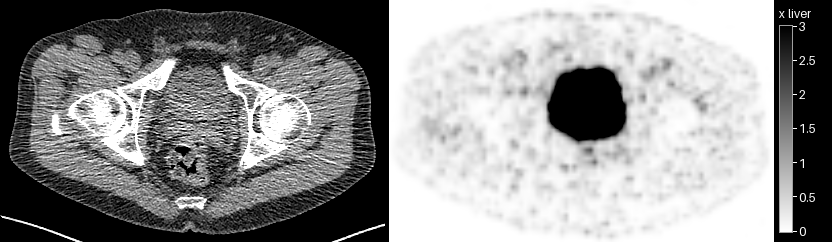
FDG PET/CT, axial slice; left: CT; right: PET, darker meaning more uptake.
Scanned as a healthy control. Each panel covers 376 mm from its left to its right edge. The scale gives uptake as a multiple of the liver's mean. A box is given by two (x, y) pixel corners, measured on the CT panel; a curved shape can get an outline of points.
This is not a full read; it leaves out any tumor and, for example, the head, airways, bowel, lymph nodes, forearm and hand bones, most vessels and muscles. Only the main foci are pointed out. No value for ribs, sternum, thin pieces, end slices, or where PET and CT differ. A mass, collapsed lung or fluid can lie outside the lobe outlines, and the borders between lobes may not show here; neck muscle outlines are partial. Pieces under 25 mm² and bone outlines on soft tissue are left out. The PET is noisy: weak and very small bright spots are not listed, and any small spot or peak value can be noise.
Pelvis.
Urinary bladder, (167, 67)-(226, 104), peak above 3 times the liver's mean, the top of the scale. Left femoral artery at (269, 54)-(282, 66). The right femoral artery is at (112, 51)-(123, 63). The left femoral vein is at (252, 56)-(269, 75), mean uptake 0.6 times the liver's. The right femoral vein is at (123, 51)-(140, 69), mean uptake 0.9 times the liver's. The left gluteus maximus is at outline (343, 145) (348, 148) (346, 166) (328, 180) (258, 201) (229, 214) (215, 215) (210, 210) (212, 202) (230, 188) (281, 168) (322, 158), mean uptake 0.2 times the liver's. Right gluteus maximus, outline (38, 136) (67, 150) (100, 159) (146, 182) (168, 201) (169, 214) (156, 214) (125, 195) (46, 166) (33, 150), mean uptake 0.2 times the liver's. The left gluteus medius is at (309, 104)-(348, 158), mean uptake 0.4 times the liver's. The right gluteus medius is at (38, 98)-(57, 137). Left gluteus minimus at outline (321, 98) (325, 98) (328, 111) (325, 126) (316, 140) (305, 149) (300, 149) (301, 142) (309, 135) (317, 120). The left iliopsoas is at (270, 58)-(308, 87), mean uptake 0.4 times the liver's. Right iliopsoas (86, 56)-(117, 81): mean uptake 0.4 times the liver's. Left hip bone around the acetabulum outline (224, 65) (240, 78) (275, 91) (268, 101) (254, 108) (252, 120) (258, 130) (279, 139) (286, 147) (245, 169) (240, 162) (249, 137) (247, 111) (243, 99) (230, 90) (223, 73): mean uptake 0.4 times the liver's. Right hip bone around the acetabulum, outline (167, 59) (174, 61) (168, 80) (160, 89) (150, 90) (140, 108) (137, 143) (143, 163) (136, 164) (116, 154) (101, 141) (104, 134) (117, 130) (132, 117) (132, 107) (116, 90) (143, 78), mean uptake 0.5 times the liver's. Coccyx or lowest sacrum at (176, 196)-(205, 207). The left femur is at (260, 94)-(311, 144), mean uptake 0.1 times the liver's. Right femur, (67, 90)-(126, 136) and (50, 113)-(62, 135), mean uptake 0.1 times the liver's.
Increased uptake in or close to the urinary bladder lies at (158, 66)-(236, 139); peak above 3 times the liver's mean, the top of the scale. The bladder's uptake reaches beyond its CT outline.